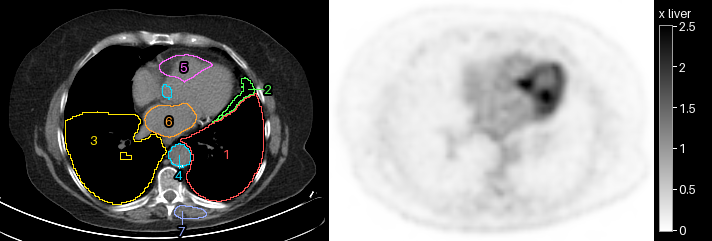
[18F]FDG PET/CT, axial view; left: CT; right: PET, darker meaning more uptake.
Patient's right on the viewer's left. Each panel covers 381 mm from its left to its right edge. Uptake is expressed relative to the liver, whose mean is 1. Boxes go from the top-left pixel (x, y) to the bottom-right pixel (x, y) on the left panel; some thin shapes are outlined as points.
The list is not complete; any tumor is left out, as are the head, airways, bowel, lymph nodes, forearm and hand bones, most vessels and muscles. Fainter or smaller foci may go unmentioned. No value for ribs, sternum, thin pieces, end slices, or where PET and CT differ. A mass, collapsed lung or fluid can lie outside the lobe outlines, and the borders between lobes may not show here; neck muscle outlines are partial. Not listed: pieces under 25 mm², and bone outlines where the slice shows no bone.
The slice passes through the chest.
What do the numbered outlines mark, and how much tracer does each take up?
1: lower lobe of the left lung, about 0.2 x liver
2: upper lobe of the left lung
3: lower lobe of the right lung, about 0.2 x liver
4: aorta, about 0.8 x liver
5: right ventricle, about 0.9 x liver
6: left atrium, about 0.8 x liver
7: left paraspinal muscles, about 0.4 x liver
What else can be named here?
Middle lobe of the right lung: (65, 46) to (165, 119); about 0.2 x liver
Heart muscle: outline (212, 66) (223, 67) (230, 72) (233, 92) (230, 101) (217, 116) (203, 120) (199, 116) (212, 110) (221, 101) (226, 90) (225, 79) (220, 74) (213, 73) (196, 89) (191, 89) (184, 83); peak above the display maximum of 2.5 x liver
Right atrium: (130, 66) to (159, 106); about 0.8 x liver
Left ventricle: (178, 74) to (225, 115); about 1.5 x liver
Right paraspinal muscles: (132, 206) to (165, 218); about 0.3 x liver
Sternum: (148, 34) to (174, 43)
Vertebrae (parts of two levels): (149, 167) to (191, 206) and (166, 205) to (173, 213)
Right ribs: (61, 93) to (66, 112) and (58, 131) to (65, 154) and (69, 169) to (89, 197) and (116, 196) to (149, 210)
Left ribs: (231, 52) to (246, 69) and (257, 88) to (263, 103) and (265, 122) to (269, 138) and (254, 162) to (265, 182) and outline (183, 187) (196, 197) (205, 201) (220, 203) (224, 206) (210, 207) (196, 203) (183, 194)